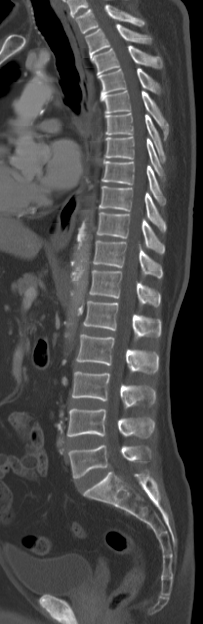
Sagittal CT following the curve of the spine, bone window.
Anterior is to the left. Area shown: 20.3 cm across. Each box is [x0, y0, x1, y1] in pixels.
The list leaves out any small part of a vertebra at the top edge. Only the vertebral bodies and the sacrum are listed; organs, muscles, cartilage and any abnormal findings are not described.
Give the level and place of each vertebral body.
The vertebral bodies shown are:
- C7: [69, 0, 80, 11] (only partly shown)
- T1: [77, 12, 96, 31]
- T2: [87, 31, 107, 52]
- T3: [94, 51, 117, 70]
- T4: [101, 71, 125, 92]
- T5: [104, 92, 130, 112]
- T6: [106, 115, 133, 133]
- T7: [106, 137, 134, 157]
- T8: [104, 162, 134, 183]
- T9: [101, 187, 133, 210]
- T10: [99, 214, 130, 237]
- T11: [95, 242, 125, 266]
- T12: [92, 271, 120, 297]
- L1: [85, 302, 117, 328]
- L2: [78, 335, 113, 363]
- L3: [73, 372, 108, 400]
- L4: [69, 409, 105, 435]
- L5: [70, 447, 107, 477]
- Sacrum and coccyx: [82, 472, 175, 613]